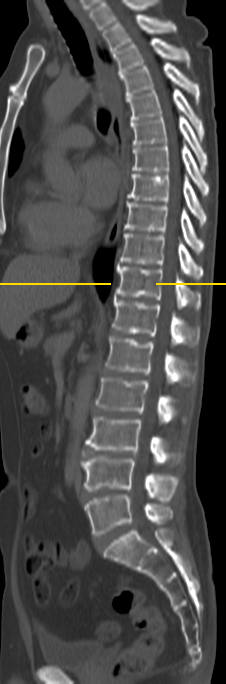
The yellow line on this side view shows where the following axial slice lies.
The slice is at T11.
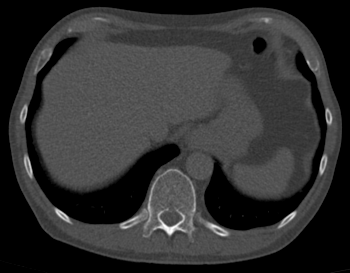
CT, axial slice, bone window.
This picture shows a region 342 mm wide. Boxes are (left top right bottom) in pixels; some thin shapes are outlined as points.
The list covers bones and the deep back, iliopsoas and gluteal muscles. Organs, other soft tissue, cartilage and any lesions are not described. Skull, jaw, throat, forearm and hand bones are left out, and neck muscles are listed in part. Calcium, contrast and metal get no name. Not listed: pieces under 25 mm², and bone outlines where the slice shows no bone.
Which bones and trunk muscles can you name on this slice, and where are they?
Structures:
T11 vertebra: (144 169 195 240)
Left 7th rib: (307 60 318 74)
Left 8th rib: (325 107 330 123)
Left 9th rib: (319 154 326 174)
Left 10th rib: (278 211 297 228)
Left 11th rib: (195 214 229 236)
Right 7th rib: (34 49 52 73)
Right 8th rib: (20 103 27 122)
Right 9th rib: (24 154 32 177)
Right 10th rib: (54 207 70 222)
Right 11th rib: (119 208 146 228)
Left deep back muscles: (174 232 252 254)
Right deep back muscles: (102 229 166 251)